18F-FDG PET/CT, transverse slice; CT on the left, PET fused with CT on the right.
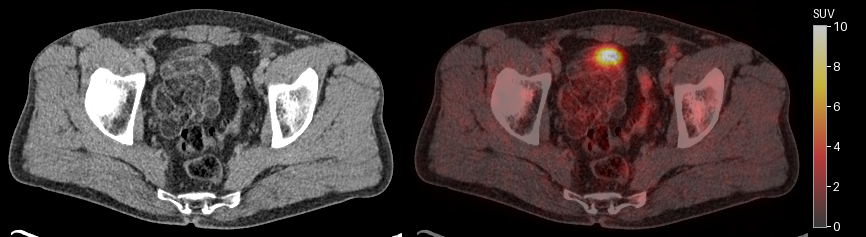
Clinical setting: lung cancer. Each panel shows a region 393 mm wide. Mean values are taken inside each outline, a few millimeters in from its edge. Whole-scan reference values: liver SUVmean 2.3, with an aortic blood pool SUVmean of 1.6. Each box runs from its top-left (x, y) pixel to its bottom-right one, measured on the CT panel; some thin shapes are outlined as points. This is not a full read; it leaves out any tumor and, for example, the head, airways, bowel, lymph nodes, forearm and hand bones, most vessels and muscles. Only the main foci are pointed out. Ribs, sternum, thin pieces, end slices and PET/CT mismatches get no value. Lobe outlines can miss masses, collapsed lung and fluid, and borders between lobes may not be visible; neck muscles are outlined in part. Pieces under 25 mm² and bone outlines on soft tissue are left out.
Pelvis.
Bladder: (192, 45) to (210, 56). Left external iliac or femoral artery: (261, 58) to (269, 66). Right external iliac or femoral artery: (135, 47) to (144, 57). Left external iliac vein at (253, 65) to (263, 84). Right external iliac or femoral vein at (144, 55) to (155, 74). Left gluteus maximus, (242, 150) to (377, 212), mean SUV 0.7. Right gluteus maximus, outline (35, 130) (62, 150) (109, 159) (131, 168) (151, 188) (157, 203) (151, 209) (144, 209) (98, 187) (33, 171) (27, 153), mean SUV 0.6. The left gluteus medius is at (298, 84) to (374, 160), mean SUV 0.8. Right gluteus medius (35, 73) to (75, 147): mean SUV 0.9. Left gluteus minimus, outline (332, 78) (343, 82) (337, 106) (326, 126) (311, 140) (304, 140) (302, 138) (312, 124), mean SUV 0.9. Right gluteus minimus, (64, 75) to (98, 134), mean SUV 0.9. Left iliopsoas muscle (267, 47) to (335, 80): mean SUV 0.8. Right iliopsoas muscle, (84, 36) to (140, 74), mean SUV 0.8. The left iliac bone is at (269, 68) to (317, 147), mean SUV 1.6. Right iliac bone and acetabulum (85, 68) to (144, 144): mean SUV 1.1. Sacrum, (158, 190) to (238, 214), mean SUV 0.8.